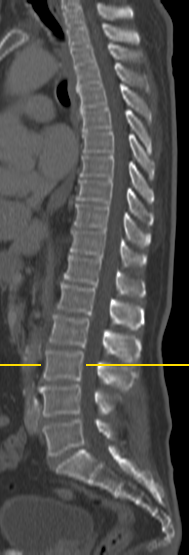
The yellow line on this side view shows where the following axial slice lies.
Level: L3.
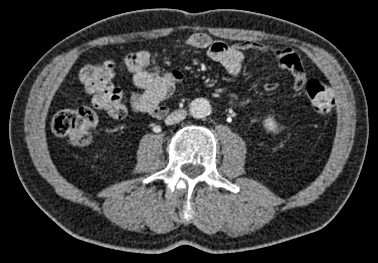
Axial CT, soft-tissue window.
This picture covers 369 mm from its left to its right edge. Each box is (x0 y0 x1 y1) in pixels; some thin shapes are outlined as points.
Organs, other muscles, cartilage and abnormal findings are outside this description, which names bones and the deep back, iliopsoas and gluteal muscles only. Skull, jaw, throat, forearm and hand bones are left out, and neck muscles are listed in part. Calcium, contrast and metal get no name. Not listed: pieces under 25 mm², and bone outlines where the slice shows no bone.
| Structure | Location |
|---|---|
| part of L2 | (178 181 184 186) |
| L3 vertebra | outline 185,127 203,127 212,133 215,141 213,166 222,178 238,187 237,192 199,180 188,198 188,181 180,175 172,189 164,178 144,181 167,167 171,141 |
| left deep back muscles | (196 191 267 232) |
| right deep back muscles | (108 184 183 231) |
| left psoas | (216 127 244 177) |
| right psoas | (138 135 163 170) |